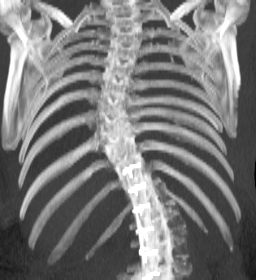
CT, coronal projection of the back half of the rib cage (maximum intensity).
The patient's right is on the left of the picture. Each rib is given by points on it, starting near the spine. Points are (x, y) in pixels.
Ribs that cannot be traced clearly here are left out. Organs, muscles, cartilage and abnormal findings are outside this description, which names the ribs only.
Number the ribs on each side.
Right rib 1: (92, 10)
Left rib 1: (149, 5)
Right rib 2: (94, 20) (55, 39)
Left rib 2: (152, 15)
Right rib 3: (97, 34)
Left rib 3: (155, 33)
Right rib 4: (96, 45) (75, 49)
Left rib 4: (154, 48) (174, 52)
Right rib 5: (94, 60) (72, 63)
Left rib 5: (150, 67) (171, 66)
Right rib 6: (90, 75) (67, 81) (41, 104)
Left rib 6: (145, 84) (166, 83) (186, 87)
Right rib 7: (84, 94) (62, 102) (40, 119)
Left rib 7: (141, 99) (162, 99) (182, 103)
Right rib 8: (81, 119) (62, 128) (44, 140)
Left rib 8: (140, 111) (160, 111) (181, 118)
Right rib 9: (88, 146) (73, 155) (59, 165)
Left rib 9: (140, 126) (162, 127) (184, 134)
Right rib 10: (99, 164) (85, 174) (72, 185)
Left rib 10: (146, 145) (169, 148)
Right rib 11: (112, 184) (99, 196) (86, 210)
Left rib 11: (158, 165)
Right rib 12: (127, 208) (113, 226) (94, 248)
Left rib 12: (183, 203)